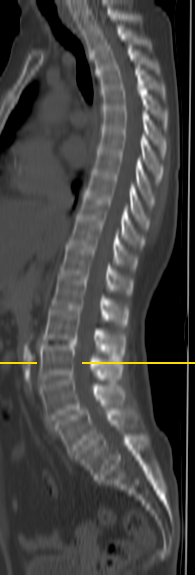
The yellow line on this side view shows where the following axial slice lies.
The slice is at L3.
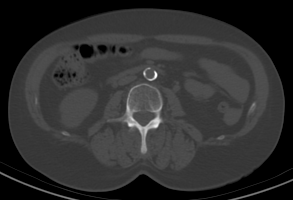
Transverse CT slice, bone window.
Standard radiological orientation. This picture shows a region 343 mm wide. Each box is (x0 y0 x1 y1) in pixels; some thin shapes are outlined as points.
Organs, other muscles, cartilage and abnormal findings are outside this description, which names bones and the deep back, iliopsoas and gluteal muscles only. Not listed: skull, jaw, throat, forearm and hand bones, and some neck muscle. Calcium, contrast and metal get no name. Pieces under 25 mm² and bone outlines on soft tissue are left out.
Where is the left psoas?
At (164 90 181 115).
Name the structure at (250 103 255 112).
Left 11th rib.
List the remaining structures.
L3 vertebra: (116 83 162 152)
Right deep back muscles: (92 126 138 165)
Right psoas: (105 92 120 115)
Right 12th rib: (62 132 68 135)
Left deep back muscles: (149 127 192 167)